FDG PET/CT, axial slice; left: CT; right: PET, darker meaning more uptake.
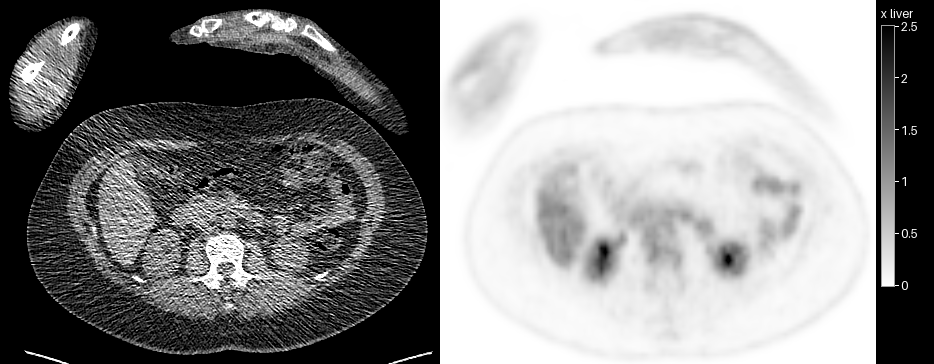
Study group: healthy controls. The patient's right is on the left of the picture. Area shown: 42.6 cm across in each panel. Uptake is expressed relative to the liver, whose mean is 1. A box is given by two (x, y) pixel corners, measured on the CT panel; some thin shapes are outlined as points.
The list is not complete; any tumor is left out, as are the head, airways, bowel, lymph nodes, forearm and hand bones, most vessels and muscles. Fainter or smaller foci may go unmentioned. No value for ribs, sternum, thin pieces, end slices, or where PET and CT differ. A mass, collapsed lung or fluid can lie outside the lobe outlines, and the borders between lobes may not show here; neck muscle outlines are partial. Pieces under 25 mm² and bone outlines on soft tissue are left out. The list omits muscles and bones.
Abdominal level.
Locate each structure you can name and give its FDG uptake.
Outlined structures:
Gallbladder: (136, 157)-(151, 183)
Left kidney: (272, 237)-(310, 271); mean uptake 1.4 times the liver's
Right kidney: (142, 229)-(179, 274); mean uptake 1.3 times the liver's
Liver: (97, 152)-(156, 266); here 0.8 times the whole liver's mean
Pancreas: (189, 195)-(225, 210); mean uptake 0.5 times the liver's
Aorta: (221, 212)-(236, 228)
Inferior vena cava: (193, 215)-(215, 228)
On PET there is increased uptake at (284, 254)-(291, 265), in or next to the left kidney (peak over 2.5 x liver, where the scale ends). Increased uptake in or close to the right kidney lies at (160, 246)-(167, 262); peak over 2.5 x liver, where the scale ends.